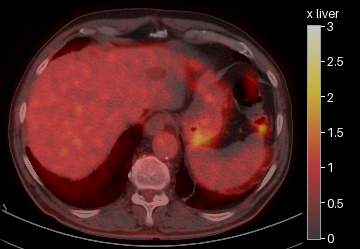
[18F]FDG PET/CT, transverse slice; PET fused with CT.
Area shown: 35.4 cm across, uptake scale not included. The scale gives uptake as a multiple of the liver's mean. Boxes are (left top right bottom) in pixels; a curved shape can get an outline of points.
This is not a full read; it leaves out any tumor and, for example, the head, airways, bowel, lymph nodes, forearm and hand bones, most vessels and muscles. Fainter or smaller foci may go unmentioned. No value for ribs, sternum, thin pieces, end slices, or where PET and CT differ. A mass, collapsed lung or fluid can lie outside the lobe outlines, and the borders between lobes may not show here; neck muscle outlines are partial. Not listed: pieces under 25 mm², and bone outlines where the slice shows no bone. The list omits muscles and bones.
Level of the lung bases and upper abdomen.
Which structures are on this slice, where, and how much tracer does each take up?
The liver is at (27 45 185 177), here 0.9 times the whole liver's mean. Lower lobe of the left lung outline 182,168 191,182 202,190 223,195 251,191 223,207 193,207 177,191 177,176: about 0.3 x liver. The lower lobe of the right lung is at outline 136,126 141,127 140,140 132,150 126,182 109,203 95,207 78,207 61,200 38,175 28,157 27,149 32,158 52,176 68,181 81,181 98,170 110,157 120,137, about 0.5 x liver. The middle lobe of the right lung is at (56 38 86 55). Upper lobe of the left lung: (236 53 246 59). The spleen is at (187 132 265 189), about 0.7 x liver. Stomach with its contents, (180 78 224 144), about 0.9 x liver. Aorta, (152 132 177 158), about 0.9 x liver. IVC: (125 111 140 122).